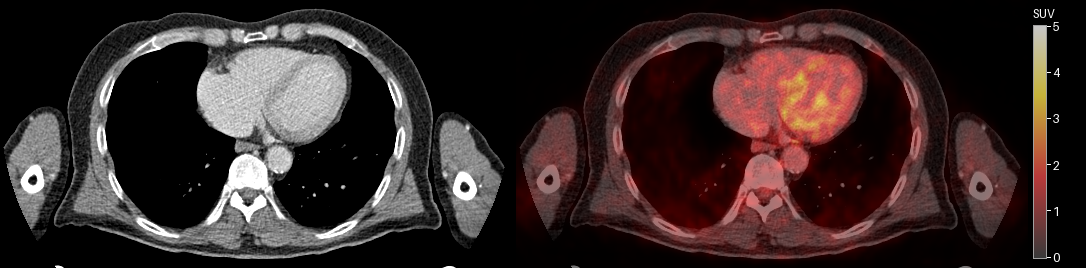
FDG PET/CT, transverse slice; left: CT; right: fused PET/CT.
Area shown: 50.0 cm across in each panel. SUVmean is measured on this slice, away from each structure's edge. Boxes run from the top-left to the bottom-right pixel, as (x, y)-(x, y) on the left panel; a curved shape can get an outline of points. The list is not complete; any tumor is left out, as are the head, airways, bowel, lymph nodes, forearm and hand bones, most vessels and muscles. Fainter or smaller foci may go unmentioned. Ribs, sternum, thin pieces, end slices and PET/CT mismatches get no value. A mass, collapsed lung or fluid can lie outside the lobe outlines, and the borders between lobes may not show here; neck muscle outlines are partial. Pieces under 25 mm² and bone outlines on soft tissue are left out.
Thoracic level.
Left lower lobe (275, 117)-(394, 226): SUVmean 0.4. The right lower lobe is at (107, 108)-(234, 227), SUVmean 0.4. Right middle lobe (106, 42)-(207, 138): SUVmean 0.3. Left upper lobe (338, 44)-(393, 127): SUVmean 0.2. Myocardium outline (312, 54) (325, 54) (340, 62) (347, 71) (347, 95) (327, 129) (308, 140) (294, 140) (284, 131) (311, 127) (331, 109) (340, 86) (337, 70) (323, 61) (306, 67) (293, 86) (274, 102) (270, 116) (264, 112) (263, 101) (275, 82) (292, 65): SUVmean 2.0. Left atrium at (271, 121)-(280, 129). The right atrium is at (197, 67)-(260, 135), SUVmean 1.2. The left ventricle is at (271, 62)-(339, 130), SUVmean 1.9. Right ventricle (229, 45)-(311, 103): SUVmean 1.4. Aorta (266, 145)-(293, 173): SUVmean 1.3. Inferior vena cava at (232, 125)-(251, 136). The left deep back muscles are at (252, 211)-(294, 241), SUVmean 0.7. The right deep back muscles are at (206, 210)-(242, 241), SUVmean 0.6. The left humerus is at (453, 172)-(476, 200), SUVmean 0.4. Right humerus, (21, 165)-(43, 193), SUVmean 0.5. Sternum: (246, 37)-(261, 41). Vertebrae (parts of two levels): (228, 154)-(267, 189) and (232, 193)-(240, 201) and (255, 196)-(263, 201) and (231, 202)-(265, 220). Right ribs at (135, 46)-(150, 53) and (100, 79)-(113, 106) and (97, 128)-(106, 153) and (109, 173)-(122, 200) and (206, 185)-(230, 224) and (138, 219)-(179, 237). Left ribs at (389, 81)-(400, 107) and (394, 128)-(404, 160) and (372, 176)-(388, 206) and (266, 186)-(284, 218) and (317, 222)-(354, 238).